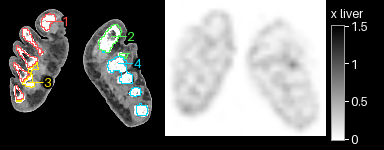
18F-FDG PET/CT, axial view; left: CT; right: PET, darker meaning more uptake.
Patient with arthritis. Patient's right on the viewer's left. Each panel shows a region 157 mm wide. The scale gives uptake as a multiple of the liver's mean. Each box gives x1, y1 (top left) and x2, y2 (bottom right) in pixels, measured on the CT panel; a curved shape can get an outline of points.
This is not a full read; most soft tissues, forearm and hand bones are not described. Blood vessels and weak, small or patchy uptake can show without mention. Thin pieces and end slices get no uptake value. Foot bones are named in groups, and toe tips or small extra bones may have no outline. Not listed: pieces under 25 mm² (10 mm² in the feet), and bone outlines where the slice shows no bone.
The slice passes through the ankles or feet.
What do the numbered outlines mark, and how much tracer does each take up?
1: right toe bones
2: left toe bones
3: right metatarsal bones
4: left metatarsal bones, mean uptake 0.2 times the liver's